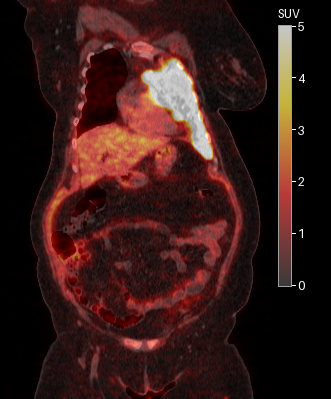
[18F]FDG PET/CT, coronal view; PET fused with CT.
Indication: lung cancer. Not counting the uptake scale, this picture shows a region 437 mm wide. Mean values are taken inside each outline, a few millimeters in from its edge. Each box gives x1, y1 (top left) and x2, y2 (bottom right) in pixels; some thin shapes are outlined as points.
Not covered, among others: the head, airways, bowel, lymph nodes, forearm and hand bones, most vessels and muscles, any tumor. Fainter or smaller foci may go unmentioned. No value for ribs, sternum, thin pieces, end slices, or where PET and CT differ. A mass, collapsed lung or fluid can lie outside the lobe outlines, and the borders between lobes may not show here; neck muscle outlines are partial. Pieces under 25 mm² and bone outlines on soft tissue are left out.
The plane lies in the front part of the trunk.
Outlined structures:
- Liver: x1=77 y1=124 x2=168 y2=186; SUVmean 2.2
- Right middle lobe: x1=77 y1=86 x2=118 y2=134; SUVmean 0.6
- Right upper lobe: x1=86 y1=49 x2=125 y2=85; SUVmean 0.5
- Stomach: x1=154 y1=144 x2=176 y2=175 and x1=115 y1=170 x2=146 y2=188; SUVmean 1.7
- Right atrium: x1=118 y1=92 x2=121 y2=106
- Right ventricle: x1=126 y1=84 x2=177 y2=134; SUVmean 1.8
- Left pubic bone near the pubic tubercle: x1=147 y1=339 x2=156 y2=347
- Right pubic bone near the pubic tubercle: x1=124 y1=339 x2=140 y2=347
- Sternum: x1=132 y1=41 x2=151 y2=57
- Right ribs: x1=103 y1=43 x2=111 y2=48 and x1=87 y1=52 x2=92 y2=63 and x1=82 y1=67 x2=86 y2=76 and x1=80 y1=84 x2=84 y2=93 and x1=79 y1=101 x2=82 y2=110 and x1=73 y1=118 x2=78 y2=125 and x1=72 y1=139 x2=75 y2=147 and x1=72 y1=165 x2=76 y2=169
- Left ribs: x1=177 y1=62 x2=182 y2=68 and x1=188 y1=75 x2=192 y2=81 and x1=193 y1=92 x2=196 y2=100 and x1=197 y1=112 x2=203 y2=119 and x1=205 y1=133 x2=209 y2=141
An area of increased uptake lies in the chest, left of the midline, covering x1=141 y1=58 x2=211 y2=158; peak above SUV 5, the top of the scale.